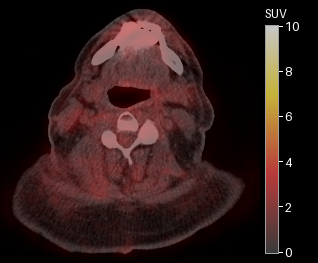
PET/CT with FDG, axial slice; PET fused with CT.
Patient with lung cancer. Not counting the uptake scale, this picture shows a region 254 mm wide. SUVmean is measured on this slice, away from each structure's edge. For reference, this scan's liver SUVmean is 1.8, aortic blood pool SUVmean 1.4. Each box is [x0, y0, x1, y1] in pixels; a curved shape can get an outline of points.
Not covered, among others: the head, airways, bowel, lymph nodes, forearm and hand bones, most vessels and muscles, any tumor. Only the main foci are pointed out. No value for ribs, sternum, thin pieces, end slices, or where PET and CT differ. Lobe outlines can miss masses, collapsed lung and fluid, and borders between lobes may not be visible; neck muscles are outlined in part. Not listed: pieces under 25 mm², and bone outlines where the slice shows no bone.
Level of the middle cervical spine.
On this slice:
- Cervical vertebrae (parts of two levels): [117, 112, 137, 130] and [142, 120, 157, 142] and outline 145,125 141,134 142,141 140,139 128,152 131,162 123,155 121,148 102,142 103,132 110,131 120,146 130,148